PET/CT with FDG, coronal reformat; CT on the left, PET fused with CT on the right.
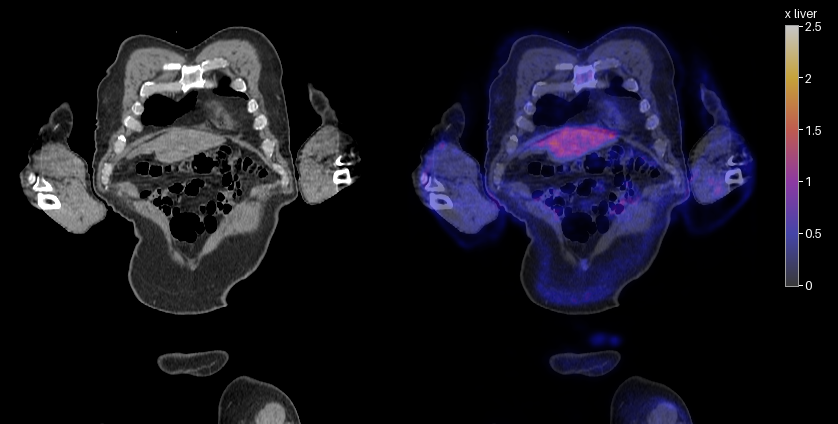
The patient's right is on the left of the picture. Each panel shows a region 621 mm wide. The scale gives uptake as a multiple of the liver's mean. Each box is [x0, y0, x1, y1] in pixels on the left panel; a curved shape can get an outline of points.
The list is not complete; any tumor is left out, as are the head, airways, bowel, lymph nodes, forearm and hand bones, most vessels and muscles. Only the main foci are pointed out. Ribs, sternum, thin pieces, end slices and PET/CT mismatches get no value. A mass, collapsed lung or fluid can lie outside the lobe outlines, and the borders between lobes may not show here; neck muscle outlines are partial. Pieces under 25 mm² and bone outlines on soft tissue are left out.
The plane lies in the front part of the trunk.
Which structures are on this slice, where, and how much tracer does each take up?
Anatomy and uptake:
- Liver: [127, 129, 224, 162]; here 0.9 times the whole liver's mean
- Right middle lobe: [143, 94, 194, 125]; mean uptake 0.1 times the liver's
- Left upper lobe: [217, 88, 244, 97]
- Right ventricle: [215, 105, 231, 128]
- Right humerus: [29, 174, 34, 181]
- Sternum: [180, 64, 203, 91]
- Right rib: [125, 118, 128, 125]
- Left ribs: [243, 84, 245, 91] and [251, 99, 257, 112] and [260, 116, 266, 128]